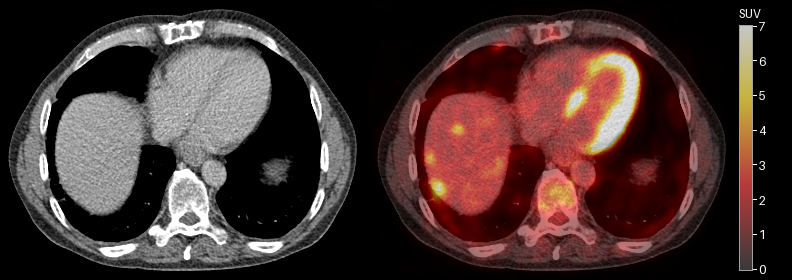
PET/CT with FDG, axial view; CT on the left, PET fused with CT on the right.
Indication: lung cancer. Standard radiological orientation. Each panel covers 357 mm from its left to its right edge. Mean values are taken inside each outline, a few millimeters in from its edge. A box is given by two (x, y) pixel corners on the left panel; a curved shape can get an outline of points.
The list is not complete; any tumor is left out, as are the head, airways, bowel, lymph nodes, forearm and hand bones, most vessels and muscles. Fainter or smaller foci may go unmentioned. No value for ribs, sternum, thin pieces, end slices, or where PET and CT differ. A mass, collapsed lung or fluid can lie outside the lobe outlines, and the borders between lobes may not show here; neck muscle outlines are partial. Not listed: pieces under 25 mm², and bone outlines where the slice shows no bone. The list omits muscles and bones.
Level of the lung bases and upper abdomen.
Outlined structures:
Liver: (57, 95)-(141, 211); SUVmean about 2.2
Left lower lobe: (217, 121)-(319, 238); SUVmean about 0.8
Right lower lobe: outline (143, 145) (167, 148) (174, 162) (158, 211) (147, 228) (134, 237) (119, 241) (95, 240) (78, 231) (66, 217) (57, 198) (74, 202) (91, 215) (111, 215) (121, 209) (131, 195) (140, 161) (147, 162) (153, 157) (151, 152) (142, 150) and outline (57, 101) (67, 101) (67, 104) (57, 119) (54, 130) (53, 164) (57, 175) (51, 177) (46, 141) (49, 116); SUVmean about 1.1
Right middle lobe: (57, 47)-(154, 101); SUVmean about 0.9
Left upper lobe: (257, 44)-(315, 129); SUVmean about 0.5
Myocardium: outline (243, 52) (254, 53) (267, 62) (271, 73) (270, 98) (256, 126) (242, 140) (225, 144) (223, 139) (239, 130) (259, 104) (265, 84) (262, 67) (250, 58) (239, 61) (228, 72) (221, 91) (198, 118) (194, 115) (194, 105) (220, 68); over SUV 7, where the scale ends
Left atrium: (182, 122)-(221, 152); SUVmean about 1.9
Right atrium: (146, 76)-(191, 138); SUVmean about 1.9
Left ventricle: (199, 59)-(264, 140); SUVmean about 3.6
Right ventricle: (166, 47)-(241, 107); SUVmean about 1.8
Aorta: (202, 159)-(225, 186); SUVmean about 1.9
Inferior vena cava: (152, 130)-(170, 141)
A focus of increased uptake lies in the chest, right of the midline, next to the liver and the right lower lobe, at (61, 180)-(76, 197); peak over SUV 7, where the scale ends. Focal uptake in the chest, right of the midline, next to the liver and the right lower lobe, at (59, 155)-(63, 161): peak SUV 4.6 in this picture. Focal uptake in the spine, at (182, 188)-(199, 202): peak SUV 4.4 in this picture.
There is increased uptake at (85, 125)-(92, 132) (peak SUV 4.9 in this picture).